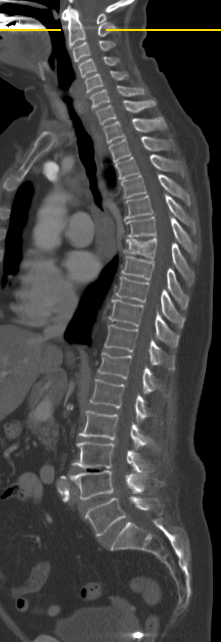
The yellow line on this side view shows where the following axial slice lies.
Level: C2.
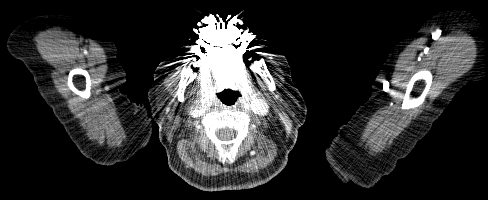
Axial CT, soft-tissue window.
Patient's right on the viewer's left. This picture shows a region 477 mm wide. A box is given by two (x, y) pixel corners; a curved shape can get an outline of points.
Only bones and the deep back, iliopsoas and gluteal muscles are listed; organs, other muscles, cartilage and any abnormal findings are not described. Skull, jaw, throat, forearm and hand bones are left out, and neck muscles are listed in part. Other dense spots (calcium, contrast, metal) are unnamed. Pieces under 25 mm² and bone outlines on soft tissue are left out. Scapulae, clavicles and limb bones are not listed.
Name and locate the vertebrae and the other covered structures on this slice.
C2 vertebra at (204, 110)-(247, 162).